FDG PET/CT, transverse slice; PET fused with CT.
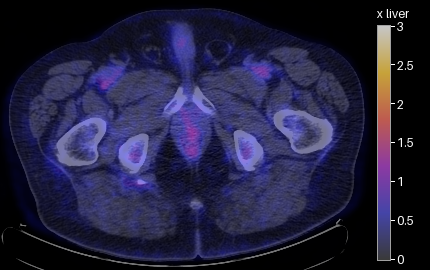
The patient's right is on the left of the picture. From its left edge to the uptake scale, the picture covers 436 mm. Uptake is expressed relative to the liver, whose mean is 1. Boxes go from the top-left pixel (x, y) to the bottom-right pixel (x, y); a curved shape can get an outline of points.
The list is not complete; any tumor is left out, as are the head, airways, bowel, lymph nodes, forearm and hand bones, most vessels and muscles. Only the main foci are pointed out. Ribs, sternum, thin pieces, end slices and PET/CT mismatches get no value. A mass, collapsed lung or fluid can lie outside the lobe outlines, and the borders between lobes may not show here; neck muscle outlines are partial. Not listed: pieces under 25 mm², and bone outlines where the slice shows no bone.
The slice passes through the pelvis.
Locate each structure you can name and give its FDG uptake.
| Structure | Location | Uptake |
|---|---|---|
| left gluteus maximus | (216, 161) to (310, 232) | mean uptake 0.2 times the liver's |
| right gluteus maximus | (75, 174) to (173, 237) | mean uptake 0.3 times the liver's |
| left iliopsoas | (275, 83) to (292, 105) | mean uptake 0.2 times the liver's |
| right iliopsoas | (82, 91) to (102, 113) | mean uptake 0.3 times the liver's |
| left ischium | (234, 130) to (262, 170) | mean uptake 0.6 times the liver's |
| left pubic bone | (192, 88) to (215, 115) | mean uptake 0.5 times the liver's |
| right ischium | (119, 134) to (147, 173) | mean uptake 0.6 times the liver's |
| right pubic bone | (164, 88) to (186, 115) | - |
| coccyx or lowest sacrum | (191, 200) to (200, 207) | - |
| left femur | (273, 109) to (331, 153) | mean uptake 0.3 times the liver's |
| right femur | (56, 117) to (106, 165) | mean uptake 0.4 times the liver's |